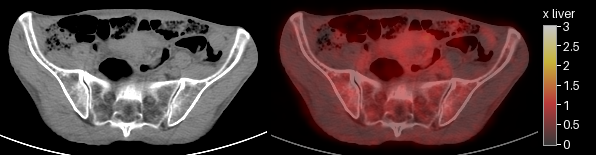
FDG PET/CT, axial view; left: CT; right: fused PET/CT.
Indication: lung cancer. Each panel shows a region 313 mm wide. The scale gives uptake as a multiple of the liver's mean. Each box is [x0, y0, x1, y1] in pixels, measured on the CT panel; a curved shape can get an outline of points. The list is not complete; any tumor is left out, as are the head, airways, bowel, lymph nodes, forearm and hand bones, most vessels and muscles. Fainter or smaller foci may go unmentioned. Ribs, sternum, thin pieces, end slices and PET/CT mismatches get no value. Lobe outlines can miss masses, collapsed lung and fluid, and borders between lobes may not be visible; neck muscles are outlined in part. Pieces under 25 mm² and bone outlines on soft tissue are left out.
Pelvic level.
Structures:
Left iliac artery: [167, 55, 174, 61]
Right iliac artery: [89, 52, 94, 58]
Left iliac vein: [167, 68, 178, 76]
Right iliac vein: [90, 59, 95, 66]
Left deep back muscles: [135, 129, 154, 137]
Right deep back muscles: [97, 125, 120, 138]; mean uptake 0.4 times the liver's
Left gluteus maximus: [165, 113, 214, 139]; mean uptake 0.4 times the liver's
Right gluteus maximus: [42, 99, 91, 138]; mean uptake 0.4 times the liver's
Left gluteus medius: outline 248,54 253,57 250,72 216,104 193,115 191,113 194,107 204,94 238,67; mean uptake 0.3 times the liver's
Right gluteus medius: outline 15,41 34,66 60,89 65,103 50,98 16,69 10,56 10,45; mean uptake 0.4 times the liver's
Right gluteus minimus: outline 20,30 23,33 29,51 44,71 37,67 25,54 20,39
Left iliopsoas: [171, 51, 228, 77]; mean uptake 0.3 times the liver's
Right iliopsoas: [37, 36, 91, 68]; mean uptake 0.4 times the liver's
Left ilium: outline 238,29 244,30 249,37 237,62 202,91 183,119 168,125 168,113 179,89 179,80 202,80 219,71 229,58; mean uptake 0.7 times the liver's
Right ilium: outline 24,13 30,13 32,31 42,55 63,69 79,69 83,72 82,81 88,94 86,117 82,117 73,108 56,77 32,54 24,30 17,23; mean uptake 0.7 times the liver's
Sacrum: [84, 74, 178, 136]; mean uptake 0.6 times the liver's